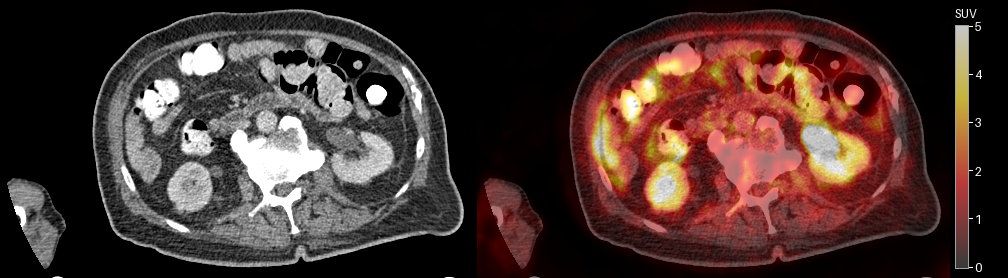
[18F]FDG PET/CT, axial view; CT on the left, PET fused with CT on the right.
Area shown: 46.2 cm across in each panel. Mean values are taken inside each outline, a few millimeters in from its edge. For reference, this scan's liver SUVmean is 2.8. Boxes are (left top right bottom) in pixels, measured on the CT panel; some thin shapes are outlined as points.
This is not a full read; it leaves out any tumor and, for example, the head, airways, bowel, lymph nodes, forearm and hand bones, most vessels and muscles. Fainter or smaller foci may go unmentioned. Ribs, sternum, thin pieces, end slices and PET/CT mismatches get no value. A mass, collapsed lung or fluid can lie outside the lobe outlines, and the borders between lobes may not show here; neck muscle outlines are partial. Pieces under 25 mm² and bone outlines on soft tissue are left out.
Abdomen.
Structures:
- Left kidney: (332 131 393 183); SUVmean 3.8, above the liver
- Right kidney: (167 162 211 210); SUVmean 4.3, above the liver
- Liver: (126 144 137 170)
- Aorta: (255 110 276 132); SUVmean 1.9, below the liver
- Inferior vena cava: (231 119 248 129)
- Left deep back muscles: (297 194 364 237); SUVmean 1.1
- Right deep back muscles: (220 210 288 246); SUVmean 0.9
- Left psoas: (315 164 331 184)
- Right psoas: (238 178 253 200)
- Vertebra: outline 261,141 254,154 270,151 302,158 303,151 306,156 307,172 301,173 296,180 275,183 268,190 271,196 283,199 292,191 299,190 299,198 290,204 297,232 292,232 291,219 282,204 264,204 251,215 263,201 264,193 252,180 244,160 256,142; SUVmean 1.5
- Right ribs: (121 167 134 189) and (166 219 187 230)
- Left ribs: (415 96 420 107) and (417 138 424 157) and (397 184 407 195)
On PET there is increased uptake at (325 125 368 175), in or next to the left kidney (peak above SUV 5, the top of the scale). Increased uptake in or close to the right kidney lies at (176 166 199 203) and (197 149 207 162); highest among them: peak above SUV 5, the top of the scale.
There is also increased uptake at (149 96 161 118) and (167 77 176 89) (highest among them: peak above SUV 5, the top of the scale), outside the named organs. Uptake is also increased at (117 125 128 156) and (131 156 137 163) (highest among them: peak above SUV 5, the top of the scale).